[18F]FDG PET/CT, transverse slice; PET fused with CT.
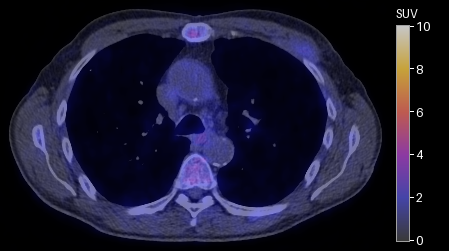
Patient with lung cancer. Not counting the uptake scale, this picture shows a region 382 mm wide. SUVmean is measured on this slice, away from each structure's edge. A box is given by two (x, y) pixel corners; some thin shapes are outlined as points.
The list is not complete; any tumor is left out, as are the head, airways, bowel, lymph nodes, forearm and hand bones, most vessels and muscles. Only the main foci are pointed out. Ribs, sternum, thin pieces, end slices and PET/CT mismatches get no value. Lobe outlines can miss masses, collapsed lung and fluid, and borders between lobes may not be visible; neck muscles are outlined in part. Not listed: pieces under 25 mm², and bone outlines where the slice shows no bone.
Thoracic level.
On this slice:
Left lower lobe: (218, 158)-(297, 206); SUVmean 0.5
Right lower lobe: outline (172, 179) (168, 189) (154, 200) (140, 204) (118, 203) (127, 199) (142, 198) (162, 190) and (178, 141)-(188, 167)
Left upper lobe: (212, 39)-(326, 181); SUVmean 0.5
Right upper lobe: (66, 36)-(185, 203); SUVmean 0.4
Aorta: (169, 61)-(212, 101) and (203, 136)-(234, 166); SUVmean 1.4
Left deep back muscles: (200, 208)-(235, 229); SUVmean 1.1
Right deep back muscles: (155, 207)-(188, 227); SUVmean 0.9
Left scapula: outline (353, 126) (357, 129) (359, 140) (342, 172) (311, 198) (318, 188) (341, 170) (348, 154) (349, 134)
Right scapula: outline (38, 125) (42, 128) (49, 165) (56, 176) (72, 188) (74, 194) (53, 175) (48, 166) (44, 152) (35, 145) (32, 138) (32, 131)
Sternum: (182, 23)-(213, 41)
Vertebrae (parts of three levels): (176, 154)-(214, 189) and (180, 194)-(186, 200) and (203, 196)-(211, 200) and (176, 198)-(212, 217) and (190, 219)-(195, 224); SUVmean 2.5
Right ribs: (69, 51)-(94, 80) and (58, 102)-(66, 124) and (63, 139)-(71, 161) and (79, 176)-(95, 200) and outline (175, 187) (176, 191) (173, 196) (160, 209) (152, 212) (130, 212) (133, 208) (167, 196)
Left ribs: (304, 61)-(323, 83) and (327, 99)-(336, 120) and (323, 130)-(331, 147) and (306, 161)-(319, 186) and outline (214, 191) (224, 200) (244, 207) (285, 206) (262, 215) (238, 214) (231, 212) (218, 200) (213, 194)